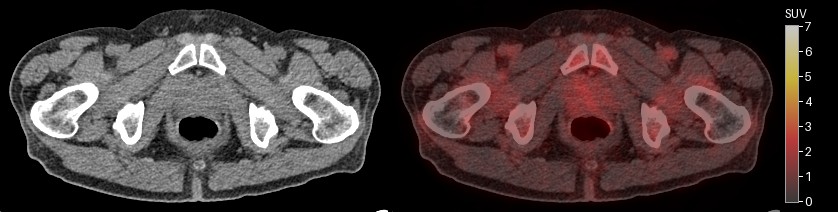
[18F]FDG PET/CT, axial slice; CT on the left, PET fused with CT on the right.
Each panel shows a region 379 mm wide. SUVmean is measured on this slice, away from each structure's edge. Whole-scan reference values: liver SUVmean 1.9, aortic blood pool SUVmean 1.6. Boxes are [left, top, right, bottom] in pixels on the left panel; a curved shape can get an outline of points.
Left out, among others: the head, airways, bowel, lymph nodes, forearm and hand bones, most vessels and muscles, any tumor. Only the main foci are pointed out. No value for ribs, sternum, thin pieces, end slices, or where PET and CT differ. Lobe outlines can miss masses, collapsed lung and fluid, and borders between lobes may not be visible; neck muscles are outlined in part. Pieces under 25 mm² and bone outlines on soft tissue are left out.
Pelvis.
Left femoral artery at [278, 49, 284, 55]. The right femoral artery is at [107, 44, 116, 54]. Left gluteus maximus, [211, 147, 340, 188], SUVmean 0.6. The right gluteus maximus is at [51, 141, 180, 189], SUVmean 0.6. The left iliopsoas is at [291, 53, 320, 82], SUVmean 0.7. Right iliopsoas, [73, 52, 103, 75], SUVmean 0.8. Left ischium, [250, 103, 277, 148], SUVmean 1.2. Left pubic bone, [199, 43, 224, 75], SUVmean 1.8. Right ischium, [113, 101, 143, 145], SUVmean 1.2. Right hip bone [168, 44, 195, 74]: SUVmean 1.8. The left femur is at [293, 85, 358, 143], SUVmean 0.6. Right femur, [31, 82, 97, 137], SUVmean 0.7.